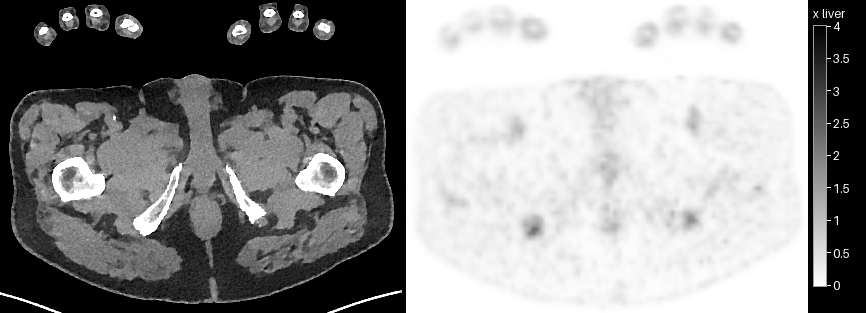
18F-FDG PET/CT, transverse slice; left: CT; right: PET, darker meaning more uptake.
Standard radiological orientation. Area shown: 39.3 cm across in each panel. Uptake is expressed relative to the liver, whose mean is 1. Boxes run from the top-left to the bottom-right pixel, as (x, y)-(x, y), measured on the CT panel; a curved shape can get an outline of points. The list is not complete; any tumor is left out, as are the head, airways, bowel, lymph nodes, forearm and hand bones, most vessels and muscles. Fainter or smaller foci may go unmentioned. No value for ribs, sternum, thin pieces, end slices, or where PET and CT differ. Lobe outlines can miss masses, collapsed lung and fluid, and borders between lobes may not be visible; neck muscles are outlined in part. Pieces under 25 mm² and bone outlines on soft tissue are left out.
Pelvic level.
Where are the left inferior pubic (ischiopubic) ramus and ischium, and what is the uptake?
Outline (227, 166) (236, 175) (243, 193) (263, 210) (265, 214) (260, 219) (252, 222) (240, 208) (226, 171); mean uptake 0.3 times the liver's.
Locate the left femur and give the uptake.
At (297, 152)-(345, 196); mean uptake 0.4 times the liver's.
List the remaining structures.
Left gluteus maximus: (242, 205)-(363, 271); mean uptake 0.2 times the liver's
Right femur: (52, 157)-(104, 200); mean uptake 0.3 times the liver's
Right inferior pubic (ischiopubic) ramus and ischium: outline (180, 164) (173, 196) (164, 216) (151, 233) (138, 233) (135, 218) (165, 193) (172, 171); mean uptake 0.4 times the liver's
Right gluteus maximus: (43, 212)-(178, 277); mean uptake 0.2 times the liver's